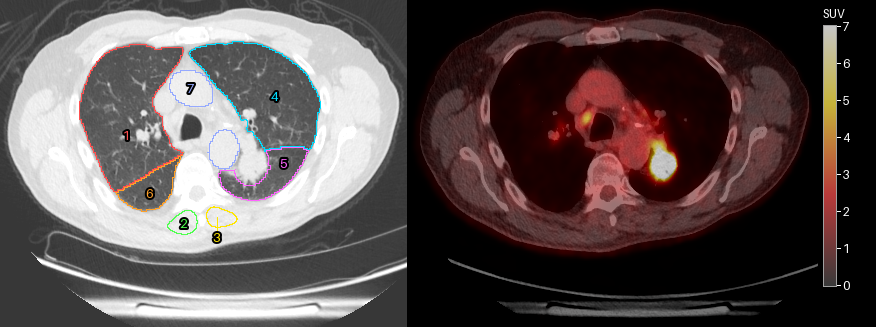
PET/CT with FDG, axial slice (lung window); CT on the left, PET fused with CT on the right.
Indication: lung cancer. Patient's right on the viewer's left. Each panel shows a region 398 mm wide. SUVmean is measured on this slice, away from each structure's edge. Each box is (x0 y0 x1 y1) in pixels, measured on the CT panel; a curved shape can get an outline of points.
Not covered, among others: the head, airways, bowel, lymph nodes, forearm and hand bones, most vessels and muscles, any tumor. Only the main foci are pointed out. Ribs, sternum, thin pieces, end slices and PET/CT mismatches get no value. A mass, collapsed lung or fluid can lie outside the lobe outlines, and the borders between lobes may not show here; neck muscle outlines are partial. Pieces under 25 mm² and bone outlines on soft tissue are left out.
Chest.
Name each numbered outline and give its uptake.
1: upper lobe of the right lung, mean SUV 0.6
2: right paraspinal muscles, mean SUV 0.9
3: left paraspinal muscles, mean SUV 0.8
4: upper lobe of the left lung, mean SUV 0.4
5: lower lobe of the left lung, mean SUV 0.6
6: lower lobe of the right lung, mean SUV 0.5
7: aorta, mean SUV 2.0
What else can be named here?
Left scapula: outline 346,127 353,127 354,134 341,143 332,170 320,182 314,198 309,200 317,181 334,162 339,133
Right scapula: outline 53,147 61,150 68,158 76,186 95,205 96,209 89,206 76,191 66,165 50,156 49,150
Sternum: (175 28 208 43)
Vertebrae (parts of two levels): (179 153 211 174) and outline 179,172 205,177 208,189 224,198 228,205 209,203 198,210 184,207 172,214 182,195 and (199 214 204 224); mean SUV 1.6
Right ribs: (91 45 112 64) and (70 96 78 125) and (79 144 93 168) and (95 181 121 212) and (174 184 179 195)
Left ribs: (245 35 252 40) and (296 57 314 74) and (321 91 329 114) and (313 129 324 154) and outline 303,174 305,174 303,182 288,199 277,205 267,206 273,197 and (211 178 225 194)
A focus of increased uptake lies in the chest, left of the midline, next to the lower lobe of the left lung and the aorta, at (238 140 265 180); peak above the display maximum of SUV 7. There is a focus of increased uptake in the chest, right of the midline (SUV up to 4.8 here), at (172 113 179 122).